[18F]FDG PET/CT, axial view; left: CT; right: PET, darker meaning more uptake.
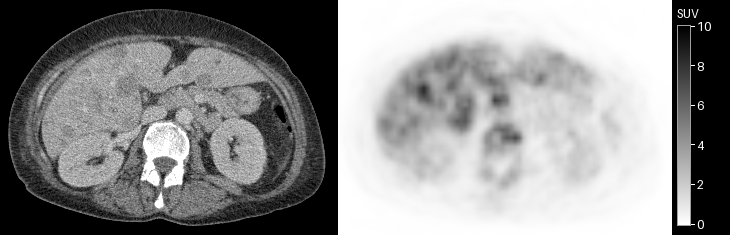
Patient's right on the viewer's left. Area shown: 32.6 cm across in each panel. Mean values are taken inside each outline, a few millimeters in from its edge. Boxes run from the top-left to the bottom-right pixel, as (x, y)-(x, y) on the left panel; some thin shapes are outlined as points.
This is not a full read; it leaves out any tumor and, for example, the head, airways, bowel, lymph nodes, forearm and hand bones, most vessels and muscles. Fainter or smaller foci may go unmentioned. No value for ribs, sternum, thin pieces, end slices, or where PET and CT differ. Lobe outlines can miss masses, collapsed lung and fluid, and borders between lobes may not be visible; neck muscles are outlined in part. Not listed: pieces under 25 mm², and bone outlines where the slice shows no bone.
Abdomen.
The left kidney is at (210, 118)-(266, 183), SUVmean about 1.6, below the liver. The right kidney is at (59, 132)-(123, 186), SUVmean about 2.0, below the liver. Liver outline (141, 42) (158, 42) (169, 47) (170, 57) (163, 67) (165, 79) (196, 49) (216, 49) (236, 56) (257, 70) (261, 78) (249, 83) (211, 86) (202, 84) (207, 74) (201, 72) (196, 81) (168, 80) (166, 83) (161, 77) (147, 74) (143, 62) (135, 57) (136, 62) (131, 65) (134, 75) (154, 89) (138, 87) (141, 109) (133, 115) (134, 97) (131, 93) (120, 92) (122, 79) (131, 62) (123, 59) (120, 51) (115, 49) (97, 58) (92, 67) (107, 76) (105, 89) (116, 95) (116, 111) (109, 121) (118, 128) (80, 135) (51, 157) (42, 138) (42, 119) (57, 90) (65, 81) (68, 96) (89, 107) (103, 108) (106, 103) (102, 97) (98, 101) (87, 77) (90, 71) (87, 65) (77, 71) (77, 79) (70, 76) (88, 59) (117, 47) and (113, 65)-(120, 71): SUVmean about 3.1. The pancreas is at (173, 87)-(233, 115), SUVmean about 1.6, below the liver. Stomach (227, 87)-(260, 112): SUVmean about 2.0, below the liver. The aorta is at (176, 107)-(192, 124), SUVmean about 1.5, below the liver. The inferior vena cava is at (142, 105)-(166, 123). Left deep back muscles (168, 179)-(224, 215): SUVmean about 0.6. Right deep back muscles (97, 179)-(153, 214): SUVmean about 0.7. Left psoas at (191, 139)-(201, 168). The right psoas is at (128, 139)-(138, 163). The vertebrae (parts of two levels) are at (142, 123)-(188, 179) and (174, 166)-(182, 183) and (148, 170)-(157, 185) and (163, 174)-(176, 186) and (155, 193)-(162, 208), SUVmean about 4.8.
There is also increased uptake at (68, 70)-(95, 104), (112, 97)-(134, 129), (96, 53)-(119, 72), (134, 66)-(162, 86), (153, 93)-(169, 106) and (108, 68)-(123, 91) (brightest of these: peak SUV 8.2 in this picture).